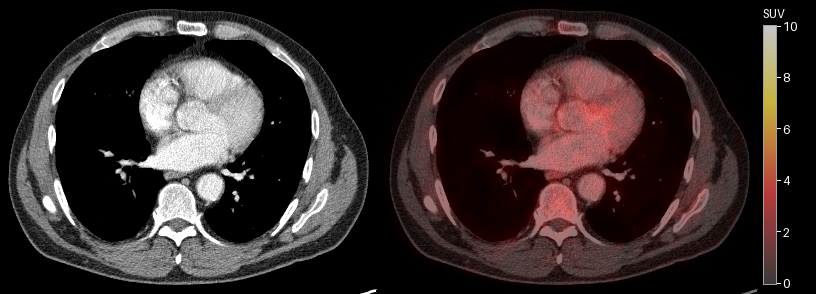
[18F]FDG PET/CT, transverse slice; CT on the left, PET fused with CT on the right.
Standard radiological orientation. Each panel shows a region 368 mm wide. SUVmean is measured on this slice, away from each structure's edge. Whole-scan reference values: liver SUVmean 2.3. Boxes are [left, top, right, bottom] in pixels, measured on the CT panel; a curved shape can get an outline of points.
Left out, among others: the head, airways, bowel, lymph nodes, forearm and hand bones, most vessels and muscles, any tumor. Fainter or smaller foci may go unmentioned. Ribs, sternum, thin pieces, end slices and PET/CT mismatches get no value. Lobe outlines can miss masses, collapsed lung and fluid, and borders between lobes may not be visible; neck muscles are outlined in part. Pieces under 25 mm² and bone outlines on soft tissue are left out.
Chest.
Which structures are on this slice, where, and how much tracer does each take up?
| Structure | Location | Uptake |
|---|---|---|
| left lower lobe | [205, 150, 304, 241] | SUVmean 0.6, well below the liver |
| right lower lobe | [56, 122, 165, 240] | SUVmean 0.5, well below the liver |
| right middle lobe | [56, 36, 192, 138] | SUVmean 0.4, well below the liver |
| left upper lobe | [206, 41, 310, 160] | SUVmean 0.3, well below the liver |
| myocardium | [205, 82, 265, 150] | SUVmean 1.9, below the liver |
| left atrium | [156, 128, 227, 170] | SUVmean 2.0, similar to the liver |
| right atrium | [136, 74, 178, 135] | SUVmean 1.7, below the liver |
| left ventricle | [199, 99, 250, 144] | SUVmean 2.9, above the liver |
| right ventricle | [168, 56, 244, 100] | SUVmean 1.7, below the liver |
| aorta | [197, 173, 222, 201] and [176, 101, 201, 129] | SUVmean 1.9, below the liver |
| left deep back muscles | [183, 239, 232, 269] | SUVmean 0.7 |
| right deep back muscles | [123, 239, 172, 269] | SUVmean 0.6 |
| left scapula | outline 323,190 328,193 323,206 311,214 294,231 294,224 312,207 318,194 | - |
| right scapula | [43, 196, 55, 213] | - |
| sternum | [177, 21, 206, 35] | - |
| vertebrae (parts of two levels) | [157, 184, 195, 221] and [159, 228, 195, 244] and [176, 255, 180, 262] | SUVmean 2.4 |
| right ribs | [52, 79, 64, 103] and [49, 125, 55, 152] and [54, 181, 75, 224] and [149, 213, 160, 235] | - |
| left ribs | [273, 51, 302, 77] and [311, 110, 318, 138] and [303, 158, 312, 181] and [273, 199, 296, 235] and [195, 215, 221, 244] | - |